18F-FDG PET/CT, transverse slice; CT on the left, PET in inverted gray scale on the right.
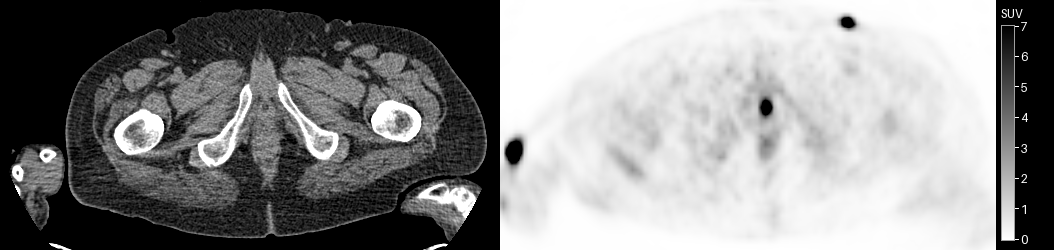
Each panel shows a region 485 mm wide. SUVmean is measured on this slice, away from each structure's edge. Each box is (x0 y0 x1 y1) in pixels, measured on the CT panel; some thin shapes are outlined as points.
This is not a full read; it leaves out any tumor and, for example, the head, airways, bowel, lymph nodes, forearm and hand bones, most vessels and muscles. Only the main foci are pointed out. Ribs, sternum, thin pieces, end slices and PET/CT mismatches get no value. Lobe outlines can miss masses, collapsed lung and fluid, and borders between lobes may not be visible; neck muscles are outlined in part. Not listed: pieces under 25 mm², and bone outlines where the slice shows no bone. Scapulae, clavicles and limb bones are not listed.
The slice passes through the pelvis.
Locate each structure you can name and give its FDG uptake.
[{"structure": "left gluteus maximus", "location": "(301 148 421 198)", "uptake": "SUVmean 0.7"}, {"structure": "right gluteus maximus", "location": "(117 162 236 205)", "uptake": "SUVmean 0.9"}, {"structure": "left iliopsoas", "location": "(370 88 384 102)"}, {"structure": "right iliopsoas", "location": "(145 94 164 111)", "uptake": "SUVmean 0.9"}, {"structure": "left hip bone", "location": "outline 278,84 284,84 297,109 309,121 321,130 337,134 336,149 325,160 309,150 303,134 278,97", "uptake": "SUVmean 1.7"}, {"structure": "right hip bone", "location": "outline 245,85 250,88 250,104 237,131 233,149 224,163 208,166 200,158 199,144 218,136 234,118", "uptake": "SUVmean 1.7"}]
A focus of increased uptake lies at the level of the pelvis, 24 cm right of the midline, at (5 138 22 165); peak above SUV 7, the top of the scale.
There is also increased uptake at (340 17 355 28) (peak above SUV 7, the top of the scale), outside the named organs. Uptake is also increased at (259 97 272 117) (peak above SUV 7, the top of the scale).